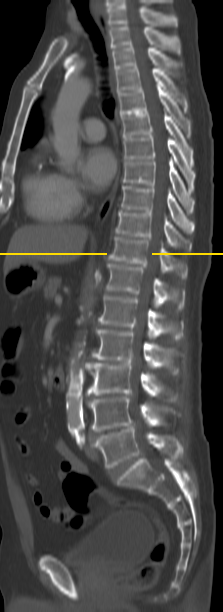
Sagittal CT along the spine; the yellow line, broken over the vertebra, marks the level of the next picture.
The line crosses the T11 vertebral body.
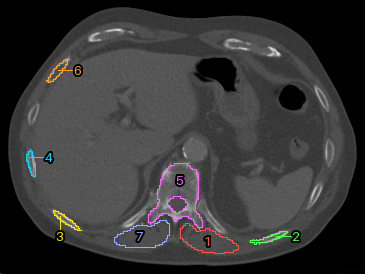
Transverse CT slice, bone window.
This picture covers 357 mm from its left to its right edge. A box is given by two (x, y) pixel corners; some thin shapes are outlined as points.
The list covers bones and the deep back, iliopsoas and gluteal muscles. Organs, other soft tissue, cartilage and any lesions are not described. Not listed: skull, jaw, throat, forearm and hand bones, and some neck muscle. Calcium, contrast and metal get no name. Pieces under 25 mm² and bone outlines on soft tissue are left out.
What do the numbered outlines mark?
1: left deep back muscles
2: left 10th rib
3: right 10th rib
4: right 9th rib
5: T11 vertebra
6: right 7th rib
7: right deep back muscles
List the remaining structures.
Left 7th rib: (314, 86)-(329, 110)
Left 8th rib: (325, 140)-(333, 165)
Left 9th rib: (307, 183)-(321, 209)
Left 11th rib: (198, 201)-(226, 234)
Right 8th rib: (28, 103)-(38, 124)
Right 11th rib: (122, 208)-(145, 228) and (150, 197)-(155, 205)